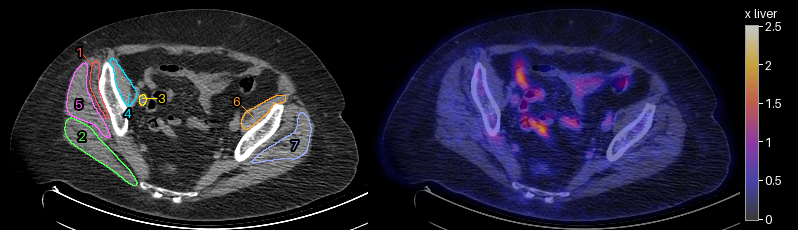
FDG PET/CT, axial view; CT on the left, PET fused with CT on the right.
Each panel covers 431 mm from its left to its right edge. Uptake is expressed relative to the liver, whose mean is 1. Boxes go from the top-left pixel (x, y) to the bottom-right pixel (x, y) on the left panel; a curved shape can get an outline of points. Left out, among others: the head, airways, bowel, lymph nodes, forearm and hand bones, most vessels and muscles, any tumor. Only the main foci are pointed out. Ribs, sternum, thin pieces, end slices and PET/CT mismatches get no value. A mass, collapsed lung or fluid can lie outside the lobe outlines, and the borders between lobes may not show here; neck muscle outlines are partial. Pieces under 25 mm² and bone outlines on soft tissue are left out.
The slice passes through the pelvis.
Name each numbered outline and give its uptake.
1: right gluteus minimus
2: right gluteus maximus, mean uptake 0.3 times the liver's
3: right iliac vein
4: right iliopsoas, mean uptake 0.4 times the liver's
5: right gluteus medius, mean uptake 0.4 times the liver's
6: left iliopsoas, mean uptake 0.3 times the liver's
7: left gluteus medius, mean uptake 0.3 times the liver's
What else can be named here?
Left external iliac artery: (235, 112) to (239, 118)
Right external iliac artery: (138, 81) to (143, 88)
Left external iliac vein: (229, 118) to (239, 131)
Left gluteus maximus: outline (281, 159) (295, 160) (295, 163) (279, 175) (219, 196) (207, 195) (211, 188) (222, 181) (251, 167); mean uptake 0.3 times the liver's
Left gluteus minimus: outline (289, 108) (295, 108) (299, 112) (290, 129) (264, 148) (257, 149) (278, 129) (284, 112); mean uptake 0.3 times the liver's
Left ilium: outline (276, 104) (283, 108) (274, 132) (246, 158) (237, 160) (235, 151) (240, 140); mean uptake 0.5 times the liver's
Right ilium: (99, 63) to (128, 136); mean uptake 0.6 times the liver's
Sacrum: outline (142, 182) (177, 193) (195, 192) (196, 194) (183, 195) (180, 201) (176, 202) (171, 195) (163, 193) (159, 197) (153, 196) (154, 190) (151, 187) (144, 189) (140, 185)